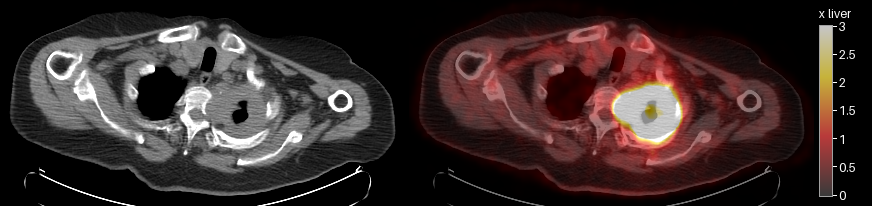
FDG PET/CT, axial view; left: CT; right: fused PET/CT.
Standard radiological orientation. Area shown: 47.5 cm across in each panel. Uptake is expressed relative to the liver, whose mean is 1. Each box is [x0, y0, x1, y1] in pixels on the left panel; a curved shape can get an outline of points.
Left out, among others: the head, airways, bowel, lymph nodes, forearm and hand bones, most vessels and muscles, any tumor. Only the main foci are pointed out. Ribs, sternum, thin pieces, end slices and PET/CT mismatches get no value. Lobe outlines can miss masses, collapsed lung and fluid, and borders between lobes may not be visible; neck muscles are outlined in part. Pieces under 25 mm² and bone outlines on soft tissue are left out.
Level of the thoracic inlet.
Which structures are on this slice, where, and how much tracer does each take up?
| Structure | Location | Uptake |
|---|---|---|
| right upper lobe | [138, 68, 183, 118] | mean uptake 0.3 times the liver's |
| left thyroid lobe | [209, 40, 230, 73] | mean uptake 0.6 times the liver's |
| right thyroid lobe | [186, 39, 208, 66] | mean uptake 0.6 times the liver's |
| left deep back muscles | [193, 133, 208, 153] | mean uptake 0.5 times the liver's |
| right deep back muscles | [165, 119, 185, 147] | mean uptake 0.5 times the liver's |
| left clavicle | [221, 33, 246, 53] | mean uptake 0.9 times the liver's |
| right clavicle | [157, 27, 196, 41] | mean uptake 0.6 times the liver's |
| left humerus | [328, 90, 350, 111] | mean uptake 0.3 times the liver's |
| right humerus | [47, 50, 82, 81] | mean uptake 0.2 times the liver's |
| left scapula | outline 293,130 300,132 301,138 298,141 287,142 274,156 256,163 238,162 240,158 258,157 277,150 | - |
| right scapula | outline 84,70 88,72 104,113 123,128 140,133 142,141 127,137 107,122 91,98 81,99 78,96 73,86 | - |
| vertebrae (parts of three levels) | [186, 87, 210, 97] and [180, 99, 208, 140] and [168, 125, 175, 130] and [206, 133, 215, 145] | - |
| right ribs | [141, 66, 154, 74] and [129, 86, 137, 99] and [149, 123, 161, 128] | - |
| left ribs | [247, 71, 261, 89] and [267, 104, 273, 117] and [212, 126, 264, 148] | - |
Increased uptake in the chest, left of the midline, next to a left rib covers [203, 81, 273, 143] (peak over 3 x liver, where the scale ends).